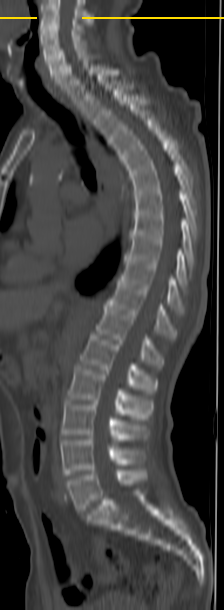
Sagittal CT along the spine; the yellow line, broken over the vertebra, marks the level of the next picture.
The slice is at C3.
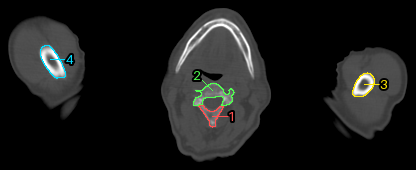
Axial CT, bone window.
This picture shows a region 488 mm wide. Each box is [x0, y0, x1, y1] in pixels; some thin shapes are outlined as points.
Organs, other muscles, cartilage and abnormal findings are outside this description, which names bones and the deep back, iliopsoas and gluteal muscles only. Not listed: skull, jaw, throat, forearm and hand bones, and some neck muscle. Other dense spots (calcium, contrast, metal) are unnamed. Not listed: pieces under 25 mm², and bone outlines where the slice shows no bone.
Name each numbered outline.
1: C2 vertebra
2: C3 vertebra
3: left humerus
4: right humerus